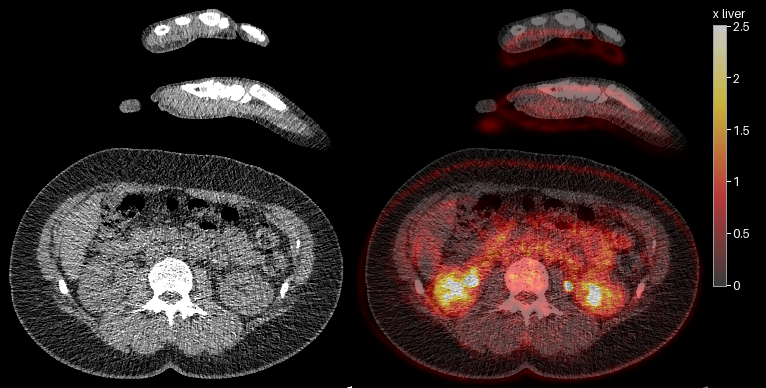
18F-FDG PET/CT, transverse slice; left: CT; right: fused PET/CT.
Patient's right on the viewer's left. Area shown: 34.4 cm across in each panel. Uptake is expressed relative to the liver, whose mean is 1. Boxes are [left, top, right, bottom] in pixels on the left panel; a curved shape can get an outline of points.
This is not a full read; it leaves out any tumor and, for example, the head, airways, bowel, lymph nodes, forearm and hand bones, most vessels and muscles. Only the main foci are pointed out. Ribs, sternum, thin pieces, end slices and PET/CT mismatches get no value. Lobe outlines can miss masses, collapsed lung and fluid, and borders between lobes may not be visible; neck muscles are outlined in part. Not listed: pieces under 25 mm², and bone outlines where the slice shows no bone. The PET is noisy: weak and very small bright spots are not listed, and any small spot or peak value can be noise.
Abdomen.
| Structure | Location | Uptake |
|---|---|---|
| gallbladder | [102, 193, 123, 210] | - |
| left kidney | [219, 271, 272, 315] | mean uptake 1.3 times the liver's |
| right kidney | [79, 257, 130, 312] | mean uptake 2.0 times the liver's |
| liver | [59, 195, 104, 283] | - |
| pancreas | [133, 228, 166, 243] | - |
| aorta | [170, 244, 184, 256] | - |
| inferior vena cava | [144, 245, 164, 258] | - |
| left deep back muscles | [175, 314, 236, 353] | mean uptake 0.3 times the liver's |
| right deep back muscles | [101, 315, 167, 351] | mean uptake 0.3 times the liver's |
| left psoas | [194, 268, 211, 302] | mean uptake 0.2 times the liver's |
| right psoas | [131, 271, 147, 302] | mean uptake 0.3 times the liver's |
| vertebra | [143, 258, 205, 323] | mean uptake 0.9 times the liver's |
| right rib | [60, 280, 66, 291] | - |
| left rib | [281, 282, 286, 295] | - |
On PET there is increased uptake at [208, 282, 216, 290] and [232, 284, 244, 305], in or next to the left kidney (brightest of these: peak above 2.5 times the liver's mean, the top of the scale). On PET there is increased uptake at [86, 270, 122, 301], in or next to the right kidney (peak above 2.5 times the liver's mean, the top of the scale).